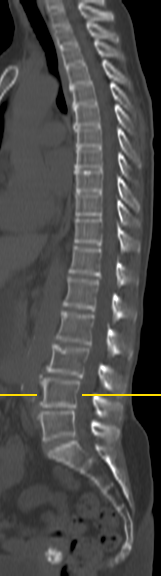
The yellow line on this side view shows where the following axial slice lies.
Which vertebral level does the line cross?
The line runs through the body of L4.
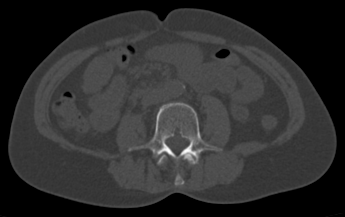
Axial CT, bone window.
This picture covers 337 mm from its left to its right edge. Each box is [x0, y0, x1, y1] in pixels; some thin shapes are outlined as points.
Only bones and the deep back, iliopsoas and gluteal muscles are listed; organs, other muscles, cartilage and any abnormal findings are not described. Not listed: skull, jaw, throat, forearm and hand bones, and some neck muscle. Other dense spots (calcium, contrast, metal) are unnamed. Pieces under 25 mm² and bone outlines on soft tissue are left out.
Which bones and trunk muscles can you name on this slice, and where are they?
| Structure | Location |
|---|---|
| part of L3 | [175, 175, 183, 184] and [184, 155, 194, 163] and [158, 155, 166, 163] |
| L4 vertebra | outline 175,102 189,105 195,111 200,138 222,150 201,150 197,161 193,161 195,156 189,152 175,158 165,150 153,157 153,151 148,147 129,150 152,140 160,107 |
| left deep back muscles | [186, 153, 239, 189] |
| right deep back muscles | [112, 158, 171, 191] |
| left psoas | [203, 96, 229, 143] |
| right psoas | [116, 113, 145, 147] |